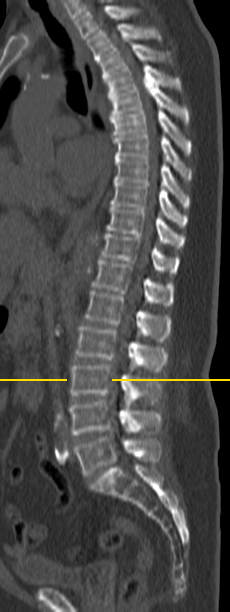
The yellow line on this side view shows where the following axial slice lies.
The line runs through the body of L3.
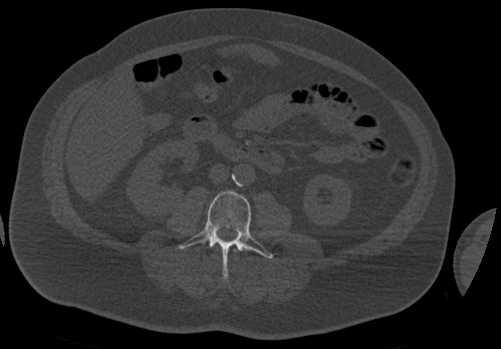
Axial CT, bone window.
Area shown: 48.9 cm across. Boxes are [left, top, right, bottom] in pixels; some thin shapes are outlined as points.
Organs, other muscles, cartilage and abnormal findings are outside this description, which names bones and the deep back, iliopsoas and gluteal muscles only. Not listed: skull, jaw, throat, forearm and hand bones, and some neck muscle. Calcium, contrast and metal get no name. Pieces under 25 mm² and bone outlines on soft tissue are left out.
L3: outline 224,191 234,191 245,197 249,205 249,236 272,256 267,258 251,248 240,250 232,244 226,253 226,278 223,278 223,249 217,242 210,245 206,239 180,247 204,230 210,203. Left paraspinal muscles: [230, 253, 303, 301]. The right paraspinal muscles are at [149, 249, 220, 295]. The left psoas muscle is at [255, 194, 289, 239]. The right psoas muscle is at [169, 188, 206, 233].